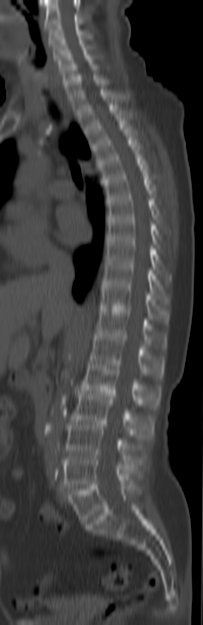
CT, side view through the middle of the spine, bone window.
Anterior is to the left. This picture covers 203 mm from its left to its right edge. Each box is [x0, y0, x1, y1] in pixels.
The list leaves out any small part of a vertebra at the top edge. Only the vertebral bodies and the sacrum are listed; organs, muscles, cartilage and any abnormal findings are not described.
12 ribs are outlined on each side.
Numbering runs down from C1 and counts 12 vertebrae as thoracic, with or without ribs. That leaves six lumbar vertebrae above the sacrum. Such a spine can be numbered in other ways too.
Vertebral levels from the top down:
- C2: [45, 0, 60, 29] (only partly shown)
- C3: [49, 30, 64, 39]
- C4: [53, 44, 67, 56]
- C5: [59, 58, 73, 69]
- C6: [62, 70, 78, 80]
- C7: [66, 83, 81, 95]
- T1: [73, 99, 87, 110]
- T2: [80, 114, 96, 129]
- T3: [88, 130, 106, 144]
- T4: [97, 145, 115, 164]
- T5: [102, 160, 123, 179]
- T6: [106, 180, 129, 199]
- T7: [109, 204, 134, 219]
- T8: [109, 224, 135, 239]
- T9: [108, 245, 134, 264]
- T10: [103, 265, 133, 284]
- T11: [102, 290, 129, 309]
- T12: [97, 315, 127, 334]
- L1: [93, 338, 123, 364]
- L2: [83, 369, 118, 394]
- L3: [74, 399, 109, 424]
- L4: [67, 429, 102, 449]
- L5: [65, 460, 96, 484]
- L6: [72, 488, 101, 516]
- Sacrum and coccyx: [84, 505, 177, 614]